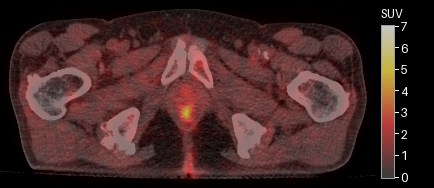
PET/CT with FDG, axial slice; PET fused with CT.
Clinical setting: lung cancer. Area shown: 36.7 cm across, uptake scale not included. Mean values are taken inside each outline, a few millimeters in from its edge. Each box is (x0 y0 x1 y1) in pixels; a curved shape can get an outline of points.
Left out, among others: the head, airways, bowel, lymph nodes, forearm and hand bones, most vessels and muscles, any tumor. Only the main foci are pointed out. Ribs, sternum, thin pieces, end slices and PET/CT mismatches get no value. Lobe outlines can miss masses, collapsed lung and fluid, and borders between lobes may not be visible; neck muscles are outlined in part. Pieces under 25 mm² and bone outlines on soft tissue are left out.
The slice passes through the pelvis.
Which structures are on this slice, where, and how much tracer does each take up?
Right femoral artery: (107 40 117 48). Left gluteus maximus (252 126 342 163): mean SUV 0.8. Right gluteus maximus (32 121 151 163): mean SUV 0.8. Left iliopsoas muscle, (273 53 302 74), mean SUV 0.9. The right iliopsoas muscle is at (72 44 101 68), mean SUV 1.1. Left ischium, (232 113 265 157), mean SUV 0.8. Left pubis (189 44 212 91): mean SUV 1.7. Right ischium (101 107 138 153): mean SUV 0.9. Right body of the pubic bone (161 40 185 85): mean SUV 1.0. The left femur is at (287 71 348 122), mean SUV 0.6. Right femur, (26 68 91 120), mean SUV 0.5.
There is also increased uptake at (183 108 188 117) (SUV up to 5.1 here), outside the named organs.